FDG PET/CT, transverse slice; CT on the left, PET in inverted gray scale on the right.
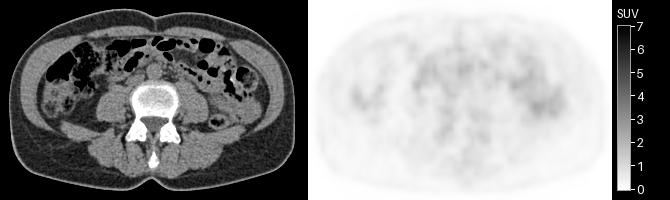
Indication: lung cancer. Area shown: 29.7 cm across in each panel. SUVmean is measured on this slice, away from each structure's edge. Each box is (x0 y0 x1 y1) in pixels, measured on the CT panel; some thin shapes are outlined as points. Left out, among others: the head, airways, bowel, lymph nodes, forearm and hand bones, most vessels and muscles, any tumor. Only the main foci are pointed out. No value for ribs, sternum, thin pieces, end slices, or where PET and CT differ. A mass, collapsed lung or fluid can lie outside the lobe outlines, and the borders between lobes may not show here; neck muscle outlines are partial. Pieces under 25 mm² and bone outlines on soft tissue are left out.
Abdominal level.
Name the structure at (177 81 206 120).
Left psoas, SUVmean about 0.6.
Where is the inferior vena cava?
At (130 74 143 82).
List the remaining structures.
Aorta: (147 63 161 77)
Left deep back muscles: (162 134 216 174); SUVmean about 0.6
Right psoas: (96 86 127 120); SUVmean about 0.7
Right deep back muscles: (90 135 146 173); SUVmean about 0.6
Vertebrae (parts of two levels): (125 84 179 142) and (134 131 144 140) and (160 131 170 140) and (150 154 158 167)